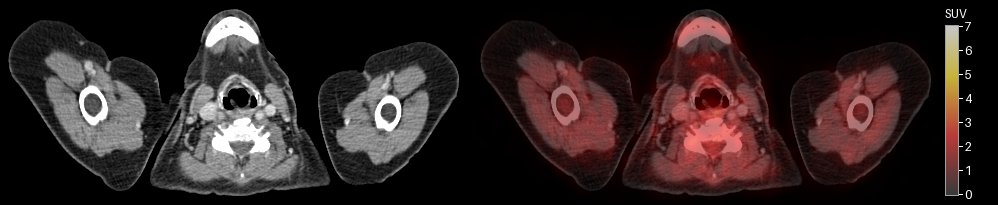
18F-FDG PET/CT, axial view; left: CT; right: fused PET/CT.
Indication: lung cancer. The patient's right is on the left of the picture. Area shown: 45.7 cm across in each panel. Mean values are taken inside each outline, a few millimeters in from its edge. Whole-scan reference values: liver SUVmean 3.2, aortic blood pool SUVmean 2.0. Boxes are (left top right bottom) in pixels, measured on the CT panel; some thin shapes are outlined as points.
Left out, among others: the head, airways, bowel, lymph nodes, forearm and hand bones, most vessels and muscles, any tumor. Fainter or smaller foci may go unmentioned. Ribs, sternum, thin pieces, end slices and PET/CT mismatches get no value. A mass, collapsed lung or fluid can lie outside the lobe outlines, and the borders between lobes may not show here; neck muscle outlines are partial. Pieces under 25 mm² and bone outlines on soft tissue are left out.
Level of the middle cervical spine.
Outlined structures:
- Left paraspinal muscles (part): (247 154 267 174); mean SUV 1.7
- Right paraspinal muscles (part): (207 154 231 173); mean SUV 1.7
- Left humerus: (375 95 400 131); mean SUV 1.3
- Right humerus: (80 85 107 125); mean SUV 1.3
- Cervical vertebrae (parts of two levels): (235 118 249 123) and (213 124 269 153); mean SUV 2.3